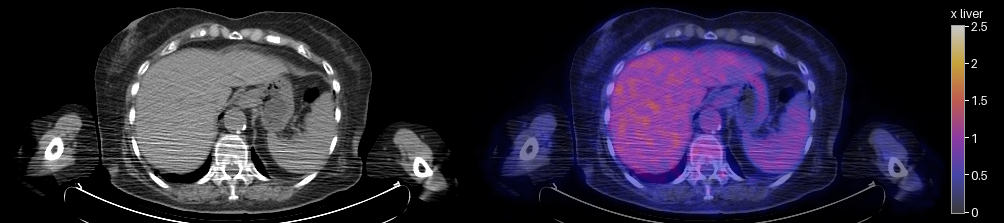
PET/CT with FDG, axial view; CT on the left, PET fused with CT on the right.
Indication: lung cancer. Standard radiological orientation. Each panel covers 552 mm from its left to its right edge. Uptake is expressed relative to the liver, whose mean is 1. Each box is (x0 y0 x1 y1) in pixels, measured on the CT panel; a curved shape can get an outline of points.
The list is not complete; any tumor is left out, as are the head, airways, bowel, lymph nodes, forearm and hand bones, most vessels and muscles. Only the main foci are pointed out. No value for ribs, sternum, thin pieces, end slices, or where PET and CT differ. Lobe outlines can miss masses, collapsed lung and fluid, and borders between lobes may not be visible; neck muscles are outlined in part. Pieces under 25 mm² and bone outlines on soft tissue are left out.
Level of the lung bases and upper abdomen.
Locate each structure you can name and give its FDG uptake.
On this slice:
- Liver: (136 48 284 172); here 1.0 times the whole liver's mean
- Left lower lobe: (252 149 267 175)
- Right lower lobe: outline 209,156 208,169 197,180 180,183 163,178 163,175 167,173 186,175 198,170
- Spleen: (267 95 332 172); mean uptake 0.8 times the liver's
- Stomach: (248 75 293 130); mean uptake 0.5 times the liver's
- Aorta: (223 108 245 131); mean uptake 0.8 times the liver's
- Left deep back muscles: (237 184 285 200); mean uptake 0.3 times the liver's
- Right deep back muscles: (181 184 228 199); mean uptake 0.3 times the liver's
- Left humerus: (413 157 431 176); mean uptake 0.2 times the liver's
- Right humerus: (45 137 62 160); mean uptake 0.2 times the liver's
- Sternum: (227 32 241 38)
- Vertebrae (parts of two levels): (212 136 252 184) and (229 185 236 199); mean uptake 0.9 times the liver's
- Right ribs: (161 42 174 54) and (138 61 149 75) and (132 84 138 95) and (130 109 134 124) and (132 139 139 157) and (199 166 215 183) and (150 174 167 187)
- Left ribs: (299 46 310 57) and (324 63 332 74) and (333 81 339 93) and (335 109 339 121) and (330 137 336 153) and (246 164 266 180) and (295 173 315 187)